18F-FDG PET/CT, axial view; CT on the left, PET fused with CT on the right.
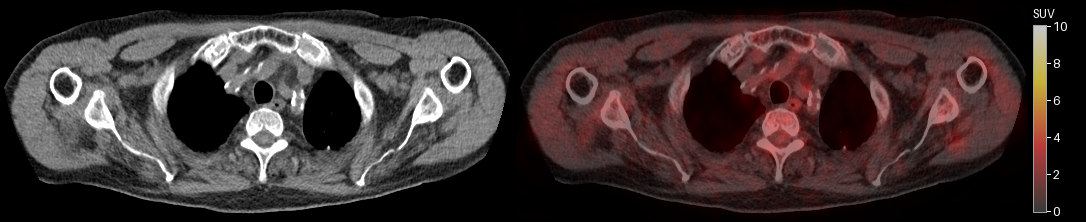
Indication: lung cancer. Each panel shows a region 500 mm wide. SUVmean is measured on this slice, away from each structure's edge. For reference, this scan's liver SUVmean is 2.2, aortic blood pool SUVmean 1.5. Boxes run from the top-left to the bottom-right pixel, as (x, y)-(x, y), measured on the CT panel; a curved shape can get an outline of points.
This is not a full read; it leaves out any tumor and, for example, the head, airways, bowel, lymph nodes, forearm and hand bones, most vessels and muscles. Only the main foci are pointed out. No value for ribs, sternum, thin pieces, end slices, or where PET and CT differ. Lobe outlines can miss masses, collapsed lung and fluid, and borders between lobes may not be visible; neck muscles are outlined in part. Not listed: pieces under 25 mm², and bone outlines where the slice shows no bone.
The slice passes through the thoracic inlet.
Structures:
Left upper lobe: (303, 72)-(359, 148); SUVmean 0.6, well below the liver
Right upper lobe: (169, 65)-(247, 150); SUVmean 0.5, well below the liver
Left deep back muscles: (269, 154)-(300, 179); SUVmean 0.9
Right deep back muscles: (223, 153)-(257, 179); SUVmean 0.9
Left humerus: (441, 56)-(470, 92); SUVmean 0.8
Right humerus: (50, 68)-(81, 104); SUVmean 0.6
Left scapula: outline (426, 89) (441, 104) (439, 116) (417, 124) (396, 152) (389, 152) (371, 165) (364, 175) (364, 184) (359, 186) (356, 181) (366, 167) (394, 146) (398, 148) (405, 140) (414, 111); SUVmean 1.9
Right scapula: outline (96, 91) (102, 92) (120, 139) (131, 148) (158, 159) (171, 175) (169, 180) (154, 158) (134, 153) (110, 129) (98, 129) (89, 123) (85, 110); SUVmean 1.6
Sternum: (231, 25)-(298, 53)
Vertebra: (246, 108)-(282, 136) and outline (248, 139) (263, 149) (270, 148) (278, 140) (287, 142) (285, 147) (272, 153) (267, 160) (263, 181) (260, 179) (261, 163) (257, 154) (251, 148) (241, 145) (243, 140); SUVmean 2.5
Right ribs: (191, 39)-(225, 65) and (154, 74)-(173, 113)
Left ribs: (314, 39)-(331, 61) and (355, 80)-(371, 122)